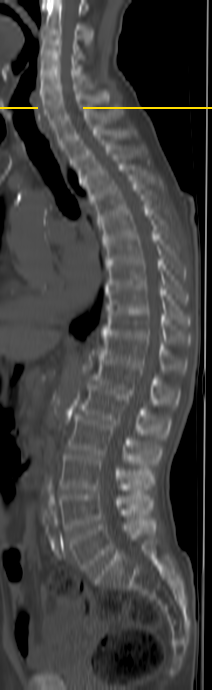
The yellow line on this side view shows where the following axial slice lies.
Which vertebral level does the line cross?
The slice is at C7.
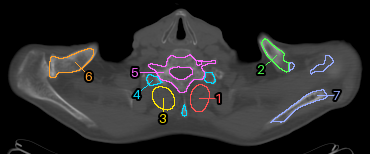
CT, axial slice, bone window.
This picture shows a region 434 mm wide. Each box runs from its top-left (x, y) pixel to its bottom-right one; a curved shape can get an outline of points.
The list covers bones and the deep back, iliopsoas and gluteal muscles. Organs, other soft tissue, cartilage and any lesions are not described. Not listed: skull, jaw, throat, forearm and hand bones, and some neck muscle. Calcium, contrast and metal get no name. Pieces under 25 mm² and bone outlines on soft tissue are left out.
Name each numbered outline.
1: left deep back muscles
2: left clavicle
3: right deep back muscles
4: T1 vertebra
5: C7 vertebra
6: right clavicle
7: left scapula
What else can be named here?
Part of C6: (174, 50) to (188, 52)
Left 1st rib: (211, 68) to (222, 77)
Right 1st rib: (142, 74) to (148, 78)
Left humerus: (327, 62) to (339, 75)
Right scapula: outline (42, 57) (48, 63) (49, 85) (90, 120) (80, 119) (61, 106) (28, 93) (20, 86) (21, 80) (35, 82) (38, 79) and (20, 62) to (25, 72)